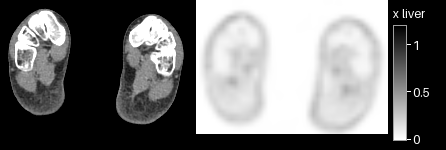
PET/CT with FDG, axial slice; left: CT; right: PET, darker meaning more uptake.
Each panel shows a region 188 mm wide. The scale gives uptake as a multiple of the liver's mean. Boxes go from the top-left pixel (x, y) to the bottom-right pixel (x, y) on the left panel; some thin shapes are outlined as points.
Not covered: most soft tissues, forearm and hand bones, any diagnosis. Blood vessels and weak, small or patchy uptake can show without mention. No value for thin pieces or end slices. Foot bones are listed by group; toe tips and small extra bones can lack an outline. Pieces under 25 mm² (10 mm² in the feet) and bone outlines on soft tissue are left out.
The slice passes through the ankles or feet.
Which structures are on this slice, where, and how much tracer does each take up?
[{"structure": "left tarsal bones", "location": "(129, 16) to (175, 76)", "uptake": "mean uptake 0.1 times the liver's"}, {"structure": "right tarsal bones", "location": "(15, 11) to (65, 70)", "uptake": "mean uptake 0.1 times the liver's"}]